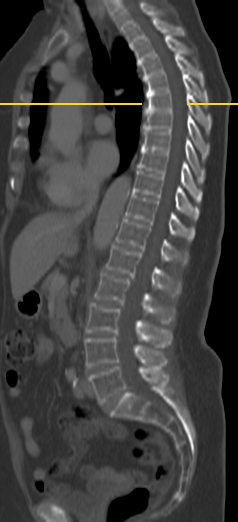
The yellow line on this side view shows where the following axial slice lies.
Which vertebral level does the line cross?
The slice is at T6.
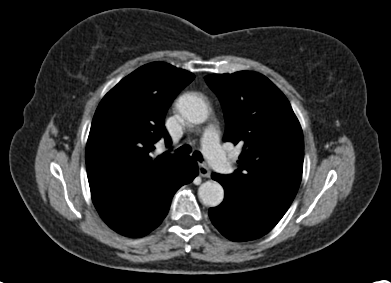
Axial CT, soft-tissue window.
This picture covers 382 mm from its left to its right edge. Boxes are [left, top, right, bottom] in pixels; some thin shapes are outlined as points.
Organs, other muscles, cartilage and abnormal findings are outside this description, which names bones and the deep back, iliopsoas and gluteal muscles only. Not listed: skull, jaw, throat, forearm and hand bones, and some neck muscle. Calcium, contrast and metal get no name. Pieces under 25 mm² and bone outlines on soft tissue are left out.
Labeled structures:
- Part of T5: [185, 245, 189, 250]
- T6: [173, 190, 200, 220] and [168, 225, 203, 240]
- Left rib 4: [291, 102, 304, 127]
- Left rib 5: [302, 156, 309, 181]
- Left rib 6: [264, 204, 295, 241]
- Right rib 4: [102, 79, 120, 95]
- Right rib 5: [82, 121, 90, 143]
- Right rib 6: [80, 168, 90, 204]
- Sternum: [189, 61, 220, 71]
- Left scapula: [297, 170, 336, 221]
- Right scapula: [50, 163, 79, 216]
- Left paraspinal muscles: [191, 236, 220, 254]
- Right paraspinal muscles: [153, 235, 183, 250]